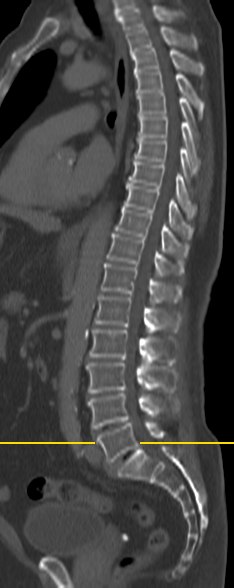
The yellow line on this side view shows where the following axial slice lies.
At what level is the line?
Level: L5.
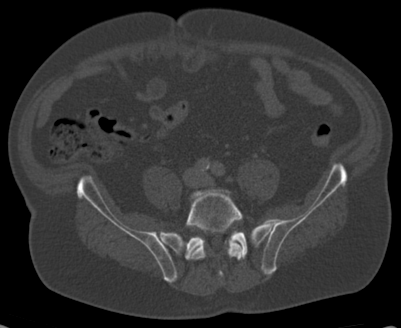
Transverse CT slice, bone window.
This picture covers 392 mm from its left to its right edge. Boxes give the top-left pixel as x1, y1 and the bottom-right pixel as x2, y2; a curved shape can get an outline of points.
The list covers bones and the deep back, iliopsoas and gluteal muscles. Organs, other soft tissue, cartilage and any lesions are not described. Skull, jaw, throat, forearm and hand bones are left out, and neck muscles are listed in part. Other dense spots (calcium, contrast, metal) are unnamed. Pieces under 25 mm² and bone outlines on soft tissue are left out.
Labeled structures:
L5 vertebra: x1=187 y1=191 x2=241 y2=232 and x1=229 y1=242 x2=240 y2=258 and x1=192 y1=248 x2=204 y2=259
Left ilium: outline 335,162 340,162 345,168 345,186 339,186 286,234 275,257 274,272 265,275 261,260 273,219 288,220 303,213 315,201
Right ilium: outline 84,174 92,177 107,207 125,225 133,230 155,231 177,271 177,278 172,283 165,281 158,262 144,244 105,218 86,198 78,196 76,187
Sacrum: x1=159 y1=231 x2=201 y2=253 and x1=250 y1=219 x2=272 y2=247 and x1=236 y1=233 x2=244 y2=244
Left deep back muscles: x1=227 y1=259 x2=258 y2=289
Right deep back muscles: x1=181 y1=260 x2=215 y2=293
Left gluteus medius: x1=281 y1=190 x2=346 y2=261
Right gluteus medius: x1=75 y1=202 x2=157 y2=272
Left psoas: x1=238 y1=160 x2=277 y2=199
Left iliacus: outline 324,170 328,170 325,181 305,209 289,216 278,216 272,212 286,203 298,202
Right psoas: x1=145 y1=167 x2=180 y2=209
Right iliacus: x1=119 y1=213 x2=157 y2=229